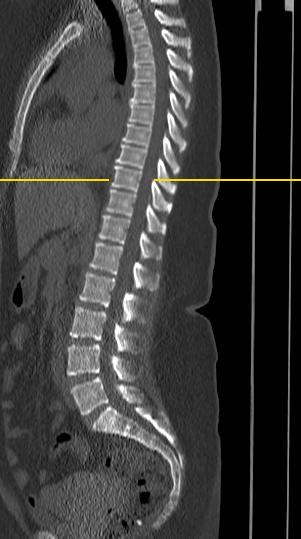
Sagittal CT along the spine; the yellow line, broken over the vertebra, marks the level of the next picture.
The line runs through the body of T10.
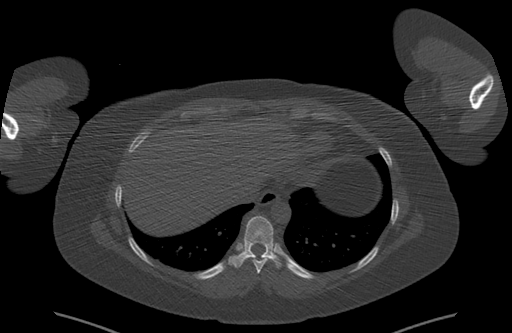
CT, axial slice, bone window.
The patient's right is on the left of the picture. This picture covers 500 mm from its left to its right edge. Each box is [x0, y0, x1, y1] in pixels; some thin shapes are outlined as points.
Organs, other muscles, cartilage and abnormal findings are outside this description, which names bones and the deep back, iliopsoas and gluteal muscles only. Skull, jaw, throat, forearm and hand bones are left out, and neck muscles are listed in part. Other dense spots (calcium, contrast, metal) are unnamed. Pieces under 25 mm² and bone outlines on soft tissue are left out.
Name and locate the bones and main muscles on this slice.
[{"structure": "part of T9", "location": "[252, 259, 267, 272]"}, {"structure": "T10 vertebra", "location": "[234, 216, 280, 267]"}, {"structure": "left humerus", "location": "[469, 72, 493, 109]"}, {"structure": "right humerus", "location": "[2, 113, 19, 139]"}, {"structure": "left deep back muscles", "location": "[261, 264, 305, 293]"}, {"structure": "right deep back muscles", "location": "[206, 264, 254, 293]"}, {"structure": "right ribs", "location": "[129, 133, 148, 152] and [115, 185, 120, 207] and [129, 237, 153, 266] and outline 239,243 241,243 242,248 235,254 231,264 227,264 220,272 208,278 198,278 197,274 225,262 236,252"}, {"structure": "left ribs", "location": "[380, 148, 391, 166] and [391, 200, 397, 224] and outline 276,243 289,259 293,260 298,267 311,274 311,276 301,276 289,269 275,252 and [349, 247, 377, 272]"}]